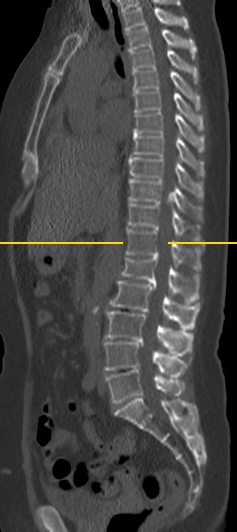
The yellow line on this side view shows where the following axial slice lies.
Level: T12.
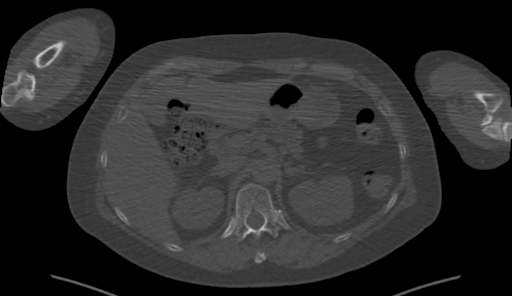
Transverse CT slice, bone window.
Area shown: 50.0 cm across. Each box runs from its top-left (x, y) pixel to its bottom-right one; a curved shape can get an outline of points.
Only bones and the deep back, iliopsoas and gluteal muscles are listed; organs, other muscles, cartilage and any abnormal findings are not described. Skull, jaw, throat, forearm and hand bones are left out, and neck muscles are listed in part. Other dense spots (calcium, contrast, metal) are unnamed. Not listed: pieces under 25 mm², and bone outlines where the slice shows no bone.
Part of T11: (255, 253) to (265, 263). The T12 vertebra is at (235, 184) to (279, 240). Left 8th rib at (378, 104) to (390, 115). Left 9th rib at (400, 144) to (405, 157). Left 10th rib: (385, 195) to (396, 212). The left 11th rib is at (334, 233) to (350, 241). Left 12th rib: (277, 211) to (288, 227). Right 8th rib at (118, 107) to (126, 120). Right 9th rib at (101, 151) to (106, 166). Right 10th rib: (115, 207) to (128, 224). Right 11th rib at (164, 244) to (180, 251). Right 12th rib: (221, 219) to (235, 237). The left humerus is at (482, 107) to (505, 140). Left deep back muscles at (264, 235) to (327, 264). The right deep back muscles are at (192, 239) to (253, 267).